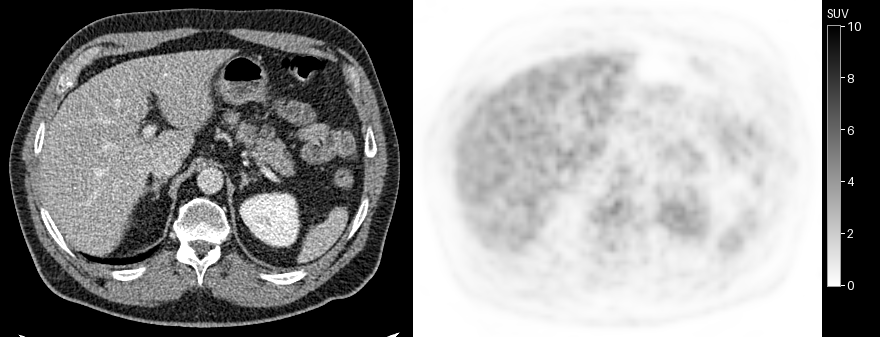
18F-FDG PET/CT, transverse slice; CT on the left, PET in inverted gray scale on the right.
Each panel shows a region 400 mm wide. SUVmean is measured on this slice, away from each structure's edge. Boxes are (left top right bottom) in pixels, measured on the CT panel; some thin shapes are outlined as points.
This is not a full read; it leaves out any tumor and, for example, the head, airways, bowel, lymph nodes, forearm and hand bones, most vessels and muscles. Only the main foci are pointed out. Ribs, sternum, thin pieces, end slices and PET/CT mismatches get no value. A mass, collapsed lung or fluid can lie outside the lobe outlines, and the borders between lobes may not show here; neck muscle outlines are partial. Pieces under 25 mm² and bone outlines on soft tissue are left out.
The slice passes through the abdomen.
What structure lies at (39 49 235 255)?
Liver, SUVmean 2.6.
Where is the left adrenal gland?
At (240 169 255 187).
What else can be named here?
Pancreas: (221 111 292 175); SUVmean 1.9
Right deep back muscles: (112 259 192 301); SUVmean 0.7
Right adrenal gland: (141 177 166 199)
Aorta: (196 168 223 193); SUVmean 2.0
Right lower lobe: (129 254 148 262)
Left ribs: (366 128 376 156) and (349 199 368 236) and (263 271 306 282)
Portal and splenic vein: (141 125 155 139) and (261 165 277 181)
Left kidney: (240 192 299 247); SUVmean 2.8
Stomach: (213 55 266 104); SUVmean 0.7
Vertebrae (parts of two levels): (173 199 228 258) and outline 187,254 193,254 198,260 209,256 217,258 206,267 201,284 198,281 196,269 178,258; SUVmean 2.5
Left deep back muscles: (207 262 279 304); SUVmean 0.5
Inferior vena cava: (150 154 182 176); SUVmean 2.5
Spleen: (298 208 348 262); SUVmean 1.8
Right ribs: (35 123 43 151) and (41 208 71 253) and (112 268 143 279)